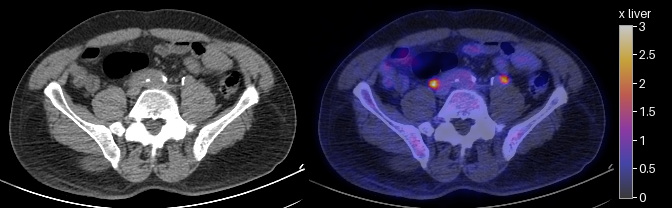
18F-FDG PET/CT, axial view; left: CT; right: fused PET/CT.
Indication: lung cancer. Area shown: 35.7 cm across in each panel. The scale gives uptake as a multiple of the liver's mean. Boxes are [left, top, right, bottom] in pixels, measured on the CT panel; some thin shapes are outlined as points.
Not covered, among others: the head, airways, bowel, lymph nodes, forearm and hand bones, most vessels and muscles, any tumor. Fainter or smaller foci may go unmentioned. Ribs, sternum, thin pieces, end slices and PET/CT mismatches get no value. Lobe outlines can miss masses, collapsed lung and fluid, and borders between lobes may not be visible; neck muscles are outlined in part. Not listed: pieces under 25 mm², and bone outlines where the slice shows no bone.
Pelvic level.
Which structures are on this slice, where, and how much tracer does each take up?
Structures:
Left iliac artery: [181, 76, 192, 85]
Right common iliac artery: [129, 71, 166, 84]
Left iliac vein: [146, 81, 170, 91]
Right iliac vein: [127, 85, 139, 96]
Left paraspinal muscles: [158, 144, 192, 179]; about 0.3 x liver
Right paraspinal muscles: [121, 143, 148, 179]; about 0.3 x liver
Right gluteus maximus: [79, 160, 103, 170]
Left gluteus medius: [210, 110, 253, 152]; about 0.2 x liver
Right gluteus medius: [44, 102, 99, 153]; about 0.3 x liver
Left psoas muscle: [181, 82, 213, 119]; about 0.3 x liver
Right iliopsoas muscle: [66, 88, 125, 123]; about 0.3 x liver
Left iliac bone: outline 251,86 258,97 257,101 229,122 214,137 198,160 194,154 194,145 200,131 233,110; about 0.7 x liver
Right iliac bone: outline 52,82 59,85 66,104 79,118 108,130 119,150 115,168 98,143 52,103 45,92; about 0.8 x liver
Sacrum: [110, 123, 124, 135] and [126, 125, 135, 136]
Vertebra: [129, 90, 191, 154]; about 0.7 x liver
There is increased uptake outside the named organs at [121, 80, 127, 87] and [193, 77, 197, 81] (brightest of these: peak above the display maximum of 3 x liver).